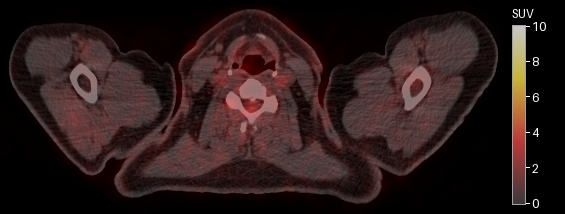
[18F]FDG PET/CT, axial view; fused image.
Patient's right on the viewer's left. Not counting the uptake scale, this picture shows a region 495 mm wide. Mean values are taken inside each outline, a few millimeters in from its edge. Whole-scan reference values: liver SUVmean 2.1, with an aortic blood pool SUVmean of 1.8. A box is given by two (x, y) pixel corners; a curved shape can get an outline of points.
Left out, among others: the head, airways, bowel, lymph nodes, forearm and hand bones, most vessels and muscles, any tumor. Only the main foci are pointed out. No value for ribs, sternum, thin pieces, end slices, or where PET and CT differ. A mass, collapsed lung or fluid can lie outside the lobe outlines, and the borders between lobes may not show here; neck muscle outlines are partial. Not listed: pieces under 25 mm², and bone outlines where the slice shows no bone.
Level of the middle cervical spine.
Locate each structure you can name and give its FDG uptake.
| Structure | Location | Uptake |
|---|---|---|
| left humerus | (402, 66)-(430, 110) | SUVmean 1.2 |
| right humerus | (70, 64)-(97, 103) | SUVmean 0.7 |
| cervical vertebrae (parts of two levels) | (243, 79)-(260, 89) and outline (263, 87) (265, 97) (274, 96) (277, 102) (274, 111) (264, 109) (250, 121) (240, 109) (233, 108) (227, 103) (227, 95) (231, 92) (237, 96) (247, 113) (257, 112) (266, 100) (265, 97) (256, 97) (263, 91) and (239, 87)-(248, 97) and (241, 122)-(246, 131) | - |